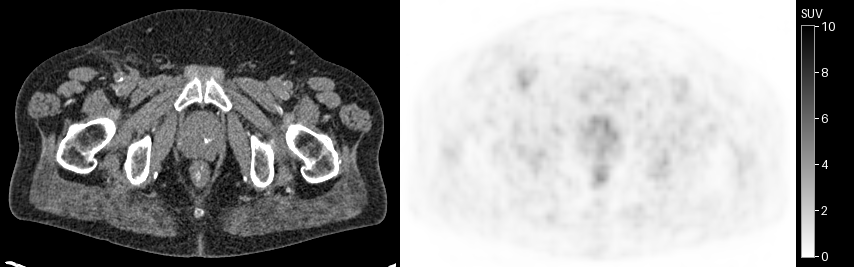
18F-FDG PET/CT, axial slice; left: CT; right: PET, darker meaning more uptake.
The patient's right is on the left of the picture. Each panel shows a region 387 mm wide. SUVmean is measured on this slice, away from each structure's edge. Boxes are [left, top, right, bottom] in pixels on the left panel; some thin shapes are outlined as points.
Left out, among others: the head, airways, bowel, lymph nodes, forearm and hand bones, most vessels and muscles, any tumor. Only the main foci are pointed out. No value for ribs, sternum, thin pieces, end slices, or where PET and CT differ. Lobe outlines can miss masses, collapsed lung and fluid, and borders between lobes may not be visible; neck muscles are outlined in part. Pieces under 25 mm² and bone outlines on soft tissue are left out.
Pelvis.
Structures:
- Right femoral artery: [115, 74, 122, 80]
- Left gluteus maximus: [222, 178, 362, 234]; mean SUV 0.8
- Right gluteus maximus: [35, 171, 173, 235]; mean SUV 0.7
- Left iliopsoas muscle: [297, 98, 319, 124]; mean SUV 0.9
- Right iliopsoas muscle: [85, 90, 108, 112]; mean SUV 0.7
- Left ischium: [251, 136, 273, 187]; mean SUV 1.8
- Left pubis: [205, 76, 231, 112]; mean SUV 1.4
- Right ischium: [125, 136, 150, 184]; mean SUV 1.6
- Right pubis: [174, 78, 201, 110]; mean SUV 1.5
- Coccyx or lowest sacrum: [195, 208, 202, 217]
- Left femur: [285, 124, 339, 182]; mean SUV 0.6
- Right femur: [56, 117, 115, 173]; mean SUV 0.6